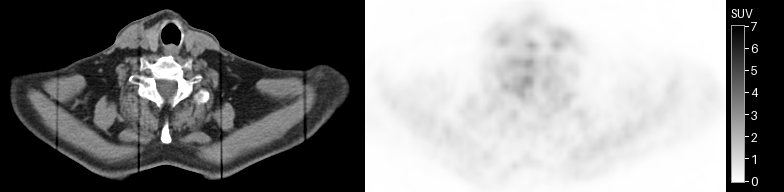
FDG PET/CT, axial slice; left: CT; right: PET, darker meaning more uptake.
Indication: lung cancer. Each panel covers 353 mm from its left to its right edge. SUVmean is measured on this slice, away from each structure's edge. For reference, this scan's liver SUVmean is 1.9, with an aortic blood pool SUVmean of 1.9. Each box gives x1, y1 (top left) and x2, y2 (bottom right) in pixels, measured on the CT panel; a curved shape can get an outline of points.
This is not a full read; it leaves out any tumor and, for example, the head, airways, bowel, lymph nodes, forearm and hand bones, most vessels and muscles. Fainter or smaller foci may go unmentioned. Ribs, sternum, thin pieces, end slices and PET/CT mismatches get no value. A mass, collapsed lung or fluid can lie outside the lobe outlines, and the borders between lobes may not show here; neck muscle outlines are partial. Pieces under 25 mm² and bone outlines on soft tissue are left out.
Level of the lower cervical spine.
Anatomy and uptake:
Left lobe of the thyroid: x1=185 y1=36 x2=192 y2=50
Right lobe of the thyroid: x1=146 y1=29 x2=158 y2=51
Left paraspinal muscles (part): x1=173 y1=103 x2=203 y2=135; mean SUV 0.8
Right paraspinal muscles (part): x1=128 y1=100 x2=157 y2=135; mean SUV 0.9
Vertebrae (parts of three levels): x1=141 y1=57 x2=181 y2=76 and x1=184 y1=60 x2=190 y2=67 and outline 181,71 182,79 187,80 195,76 201,78 200,81 192,83 192,89 184,98 171,105 171,99 178,92 179,82 170,77 177,76 and x1=130 y1=74 x2=163 y2=107 and x1=195 y1=90 x2=207 y2=102 and x1=161 y1=123 x2=170 y2=142; mean SUV 1.8